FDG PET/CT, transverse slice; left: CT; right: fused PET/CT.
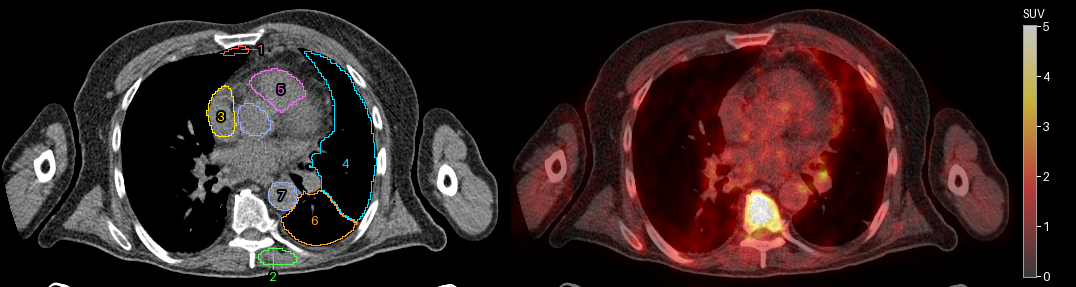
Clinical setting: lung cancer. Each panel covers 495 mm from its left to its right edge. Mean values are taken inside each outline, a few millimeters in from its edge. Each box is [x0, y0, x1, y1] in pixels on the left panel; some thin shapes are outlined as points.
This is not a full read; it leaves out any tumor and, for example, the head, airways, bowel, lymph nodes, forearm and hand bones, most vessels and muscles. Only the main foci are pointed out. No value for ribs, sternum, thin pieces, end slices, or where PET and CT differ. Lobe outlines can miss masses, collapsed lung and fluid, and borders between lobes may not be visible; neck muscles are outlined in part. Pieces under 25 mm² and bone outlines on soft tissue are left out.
Thoracic level.
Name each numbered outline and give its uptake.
1: right upper lobe
2: left deep back muscles, SUVmean 0.8
3: right atrium, SUVmean 1.1
4: left upper lobe, SUVmean 0.5
5: right ventricle, SUVmean 1.1
6: left lower lobe, SUVmean 0.5
7: aorta, SUVmean 1.5
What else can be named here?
Right lower lobe: [124, 165, 228, 253]; SUVmean 0.8
Right middle lobe: [121, 54, 245, 176]; SUVmean 0.4
Myocardium: [281, 97, 320, 141]; SUVmean 1.0
Left atrium: [229, 137, 283, 172]; SUVmean 1.4
Right deep back muscles: [212, 248, 247, 266]; SUVmean 1.3
Left humerus: [437, 165, 457, 196]; SUVmean 0.8
Right humerus: [34, 151, 54, 182]; SUVmean 1.0
Right scapula: [109, 224, 130, 249]
Sternum: [219, 31, 260, 47]
Vertebrae (parts of two levels): [232, 190, 270, 233] and [229, 237, 273, 250] and [249, 253, 254, 267]; SUVmean 4.8
Right ribs: [123, 79, 140, 109] and [112, 126, 119, 150] and [115, 171, 123, 198] and outline 137,227 142,228 146,235 165,251 167,256 179,261 169,262 152,252 138,235
Left ribs: [348, 66, 365, 87] and [372, 108, 380, 129] and [377, 150, 385, 173] and [354, 202, 376, 241] and [271, 224, 301, 254]
A focus of increased uptake lies in the chest, left of the midline, next to the left upper lobe, at [308, 169, 316, 179]; peak SUV 3.7 in this picture.